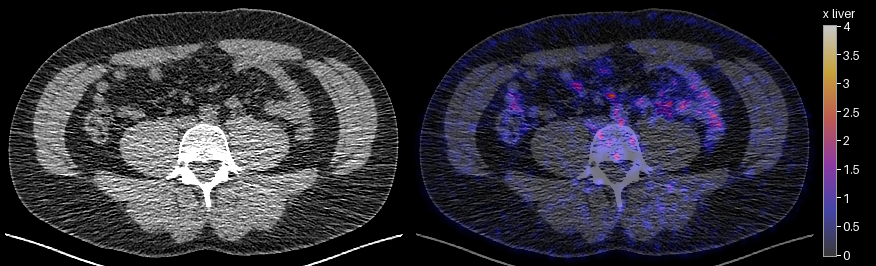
PET/CT with FDG, axial view; left: CT; right: fused PET/CT.
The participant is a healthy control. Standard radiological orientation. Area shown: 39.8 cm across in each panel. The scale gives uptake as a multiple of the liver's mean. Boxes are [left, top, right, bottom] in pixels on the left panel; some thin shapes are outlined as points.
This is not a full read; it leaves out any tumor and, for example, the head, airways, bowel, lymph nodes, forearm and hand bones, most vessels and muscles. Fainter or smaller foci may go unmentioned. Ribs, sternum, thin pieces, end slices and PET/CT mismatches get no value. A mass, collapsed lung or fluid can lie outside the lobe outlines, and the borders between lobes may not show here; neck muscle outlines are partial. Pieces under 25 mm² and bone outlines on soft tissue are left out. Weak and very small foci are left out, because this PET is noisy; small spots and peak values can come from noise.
Abdomen.
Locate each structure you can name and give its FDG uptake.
Aorta [198, 105, 217, 121]: mean uptake 1.0 times the liver's. Left deep back muscles [214, 180, 282, 236]: mean uptake 0.3 times the liver's. Right deep back muscles [129, 185, 202, 237]: mean uptake 0.2 times the liver's. The left psoas is at [228, 117, 285, 168], mean uptake 0.1 times the liver's. Right psoas [122, 120, 178, 171]: mean uptake 0.1 times the liver's. Vertebra, outline 199,125 221,129 231,159 241,168 238,173 228,170 227,179 211,186 208,207 203,189 198,184 183,182 181,173 168,177 176,166 184,168 187,165 185,167 193,176 205,185 222,167 223,162 219,159 196,159 179,164 177,161 183,135, mean uptake 0.8 times the liver's.